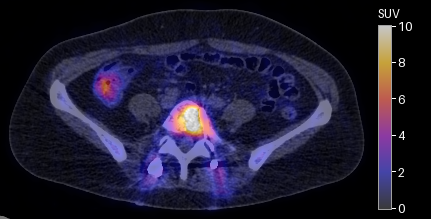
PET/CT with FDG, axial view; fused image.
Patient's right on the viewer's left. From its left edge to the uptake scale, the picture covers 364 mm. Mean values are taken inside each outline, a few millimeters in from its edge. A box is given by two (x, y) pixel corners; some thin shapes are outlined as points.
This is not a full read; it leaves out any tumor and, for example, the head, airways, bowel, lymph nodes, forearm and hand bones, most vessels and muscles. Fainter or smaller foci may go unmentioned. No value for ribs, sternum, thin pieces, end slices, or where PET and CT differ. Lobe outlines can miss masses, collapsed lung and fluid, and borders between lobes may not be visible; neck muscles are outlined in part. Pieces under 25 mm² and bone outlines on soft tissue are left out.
Level of the iliac crests.
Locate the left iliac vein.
At (192, 96)-(210, 106).
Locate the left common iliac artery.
At (209, 96)-(223, 108).
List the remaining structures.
Right iliac bone: outline (55, 78) (63, 83) (68, 99) (84, 116) (122, 143) (125, 159) (118, 162) (90, 126) (52, 103) (49, 89); mean SUV 1.5
Right paraspinal muscles: (128, 152)-(177, 188); mean SUV 1.4
Right psoas muscle: (129, 93)-(159, 120); mean SUV 0.5
Left paraspinal muscles: (191, 163)-(247, 191); mean SUV 1.6
Left psoas muscle: (221, 100)-(253, 125); mean SUV 0.6
Left iliac bone: outline (325, 98) (331, 106) (327, 122) (311, 126) (275, 148) (259, 168) (249, 166) (249, 158) (255, 149) (304, 123); mean SUV 1.4
Right iliac vein: (160, 95)-(174, 108)
Right gluteus medius: outline (58, 112) (73, 116) (85, 124) (102, 141) (105, 149) (97, 148) (64, 125); mean SUV 0.7
Vertebra: (163, 101)-(220, 142) and outline (168, 141) (181, 153) (190, 152) (195, 144) (202, 141) (208, 156) (195, 156) (191, 159) (183, 179) (177, 157) (170, 152) (161, 151) (161, 147); no mean, as the focus overlaps it
Left gluteus medius: outline (311, 127) (317, 127) (317, 132) (307, 145) (290, 156) (271, 159) (278, 147); mean SUV 0.7
Right iliac artery: (166, 89)-(177, 97)
Focal uptake at the edge of the spine, at (171, 102)-(213, 137): peak above the display maximum of SUV 10.
There is also increased uptake at (98, 77)-(112, 96) (SUV up to 7.0 here), outside the named organs.